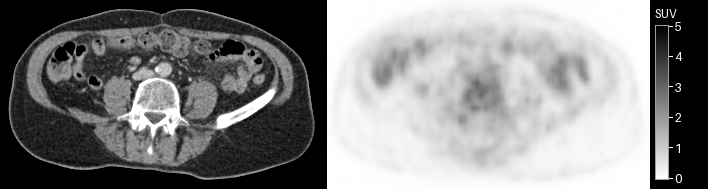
PET/CT with FDG, transverse slice; CT on the left, PET in inverted gray scale on the right.
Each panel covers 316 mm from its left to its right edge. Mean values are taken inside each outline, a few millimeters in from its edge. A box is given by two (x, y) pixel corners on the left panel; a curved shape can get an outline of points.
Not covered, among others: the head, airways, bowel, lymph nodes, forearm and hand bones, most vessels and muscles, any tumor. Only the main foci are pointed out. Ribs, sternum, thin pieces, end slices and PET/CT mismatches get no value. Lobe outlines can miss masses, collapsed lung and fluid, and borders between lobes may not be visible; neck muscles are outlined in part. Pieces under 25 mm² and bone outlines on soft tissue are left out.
Lower abdomen, at the iliac crests.
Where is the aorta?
At (159, 63)-(171, 74).
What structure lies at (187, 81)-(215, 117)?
Left psoas, SUVmean about 1.0.
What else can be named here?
Inferior vena cava: (133, 67)-(152, 79)
Left ilium: outline (272, 87) (275, 87) (274, 94) (265, 105) (243, 119) (222, 128) (213, 128) (219, 115) (237, 111); SUVmean about 0.9
Right deep back muscles: (96, 126)-(146, 159); SUVmean about 0.8
Vertebrae (parts of two levels): (118, 78)-(188, 136) and (139, 123)-(145, 128); SUVmean about 2.2
Left deep back muscles: (158, 129)-(208, 163); SUVmean about 0.9
Right psoas: (104, 78)-(131, 113); SUVmean about 1.1